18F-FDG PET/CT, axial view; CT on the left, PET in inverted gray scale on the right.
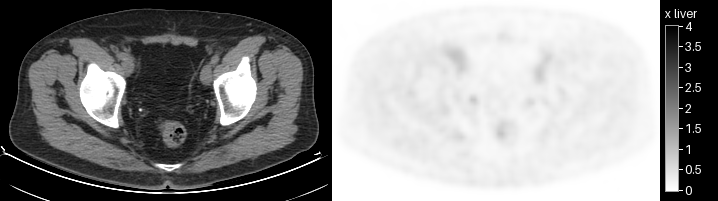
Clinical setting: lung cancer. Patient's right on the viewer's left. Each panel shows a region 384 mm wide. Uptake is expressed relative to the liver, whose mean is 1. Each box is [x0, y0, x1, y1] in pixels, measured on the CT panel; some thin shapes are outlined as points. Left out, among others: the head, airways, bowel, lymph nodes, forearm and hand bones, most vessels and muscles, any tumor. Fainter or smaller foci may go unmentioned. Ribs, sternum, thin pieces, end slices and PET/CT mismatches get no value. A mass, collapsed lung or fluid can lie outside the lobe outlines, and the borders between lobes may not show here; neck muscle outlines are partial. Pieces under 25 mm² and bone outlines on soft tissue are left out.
The slice passes through the pelvis.
[{"structure": "left external iliac or femoral artery", "location": "[210, 56, 218, 65]"}, {"structure": "right external iliac or femoral artery", "location": "[117, 53, 128, 60]"}, {"structure": "left external iliac or femoral vein", "location": "[200, 65, 211, 84]"}, {"structure": "right external iliac or femoral vein", "location": "[122, 59, 133, 74]"}, {"structure": "left gluteus maximus", "location": "outline 292,109 294,133 287,142 220,167 208,170 194,168 195,163 210,151 266,126 277,116", "uptake": "mean uptake 0.3 times the liver's"}, {"structure": "right gluteus maximus", "location": "outline 40,112 131,155 146,168 142,171 131,171 107,167 51,144 40,131", "uptake": "mean uptake 0.3 times the liver's"}, {"structure": "left gluteus medius", "location": "[267, 54, 298, 116]", "uptake": "mean uptake 0.3 times the liver's"}, {"structure": "right gluteus medius", "location": "[30, 59, 61, 115]", "uptake": "mean uptake 0.3 times the liver's"}, {"structure": "left gluteus minimus", "location": "[251, 55, 273, 114]", "uptake": "mean uptake 0.3 times the liver's"}, {"structure": "right gluteus minimus", "location": "[60, 62, 86, 115]", "uptake": "mean uptake 0.4 times the liver's"}, {"structure": "left iliopsoas", "location": "[214, 38, 259, 74]", "uptake": "mean uptake 0.3 times the liver's"}, {"structure": "right iliopsoas", "location": "[75, 42, 121, 73]", "uptake": "mean uptake 0.4 times the liver's"}, {"structure": "left ilium and acetabulum", "location": "[214, 57, 256, 124]", "uptake": "mean uptake 0.3 times the liver's"}, {"structure": "right ilium and acetabulum", "location": "[80, 63, 124, 127]", "uptake": "mean uptake 0.3 times the liver's"}, {"structure": "coccyx or lowest sacrum", "location": "[157, 164, 180, 170]"}, {"structure": "right femur", "location": "[86, 91, 98, 100]"}]